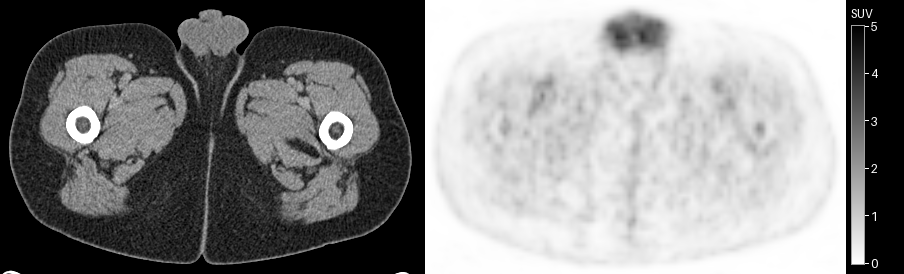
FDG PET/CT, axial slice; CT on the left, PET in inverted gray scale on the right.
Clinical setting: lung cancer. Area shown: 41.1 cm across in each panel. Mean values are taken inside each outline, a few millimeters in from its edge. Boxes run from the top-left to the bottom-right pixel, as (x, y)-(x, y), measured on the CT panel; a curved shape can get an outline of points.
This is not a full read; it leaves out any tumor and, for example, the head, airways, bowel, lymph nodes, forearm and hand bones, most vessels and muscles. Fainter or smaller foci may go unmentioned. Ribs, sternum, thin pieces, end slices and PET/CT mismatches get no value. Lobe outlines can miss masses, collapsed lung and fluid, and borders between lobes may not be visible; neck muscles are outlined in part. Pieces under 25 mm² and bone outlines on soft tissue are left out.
Level of the upper thighs, below the pelvic bones.
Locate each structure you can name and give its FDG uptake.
The left gluteus maximus is at (287, 163)-(353, 219), mean SUV 0.7. Right gluteus maximus (70, 162)-(123, 210): mean SUV 0.8. Left femur (319, 111)-(352, 149): mean SUV 1.0. Right femur (66, 106)-(99, 143): mean SUV 1.0.